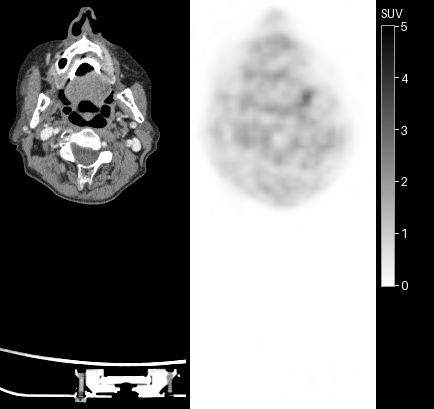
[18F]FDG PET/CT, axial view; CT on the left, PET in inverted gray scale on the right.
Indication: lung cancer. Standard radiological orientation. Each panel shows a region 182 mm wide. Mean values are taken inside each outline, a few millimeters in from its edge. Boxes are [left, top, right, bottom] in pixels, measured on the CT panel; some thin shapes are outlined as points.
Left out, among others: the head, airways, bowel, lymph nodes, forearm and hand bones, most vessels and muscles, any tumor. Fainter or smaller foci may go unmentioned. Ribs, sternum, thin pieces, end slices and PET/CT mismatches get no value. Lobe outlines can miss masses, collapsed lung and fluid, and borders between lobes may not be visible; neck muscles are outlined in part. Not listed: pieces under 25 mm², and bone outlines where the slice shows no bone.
Level of the upper cervical spine.
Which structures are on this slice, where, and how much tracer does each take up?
Cervical vertebrae (parts of two levels): [72, 129, 99, 146] and [59, 130, 73, 160] and [94, 141, 101, 149] and outline 103,150 110,152 110,162 102,163 90,182 86,180 80,186 77,183 79,177 77,164 91,166 99,159; SUVmean about 0.9